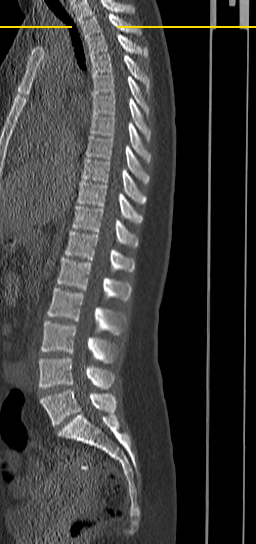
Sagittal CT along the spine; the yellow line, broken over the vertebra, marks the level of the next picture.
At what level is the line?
The slice is at T2.
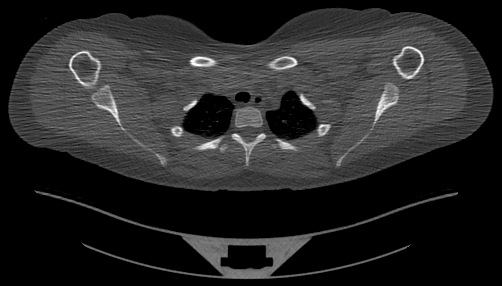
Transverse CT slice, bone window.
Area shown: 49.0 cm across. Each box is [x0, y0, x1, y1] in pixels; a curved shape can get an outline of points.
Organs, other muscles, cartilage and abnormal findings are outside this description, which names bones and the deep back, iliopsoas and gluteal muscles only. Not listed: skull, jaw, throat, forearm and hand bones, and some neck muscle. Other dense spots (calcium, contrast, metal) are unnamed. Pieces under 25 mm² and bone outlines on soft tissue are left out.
T2 vertebra at [235, 107, 262, 126] and [234, 138, 261, 165]. Part of T3 at [220, 144, 227, 151] and [232, 133, 241, 139] and [257, 133, 264, 139]. The left 1st rib is at [300, 93, 314, 108]. The left 2nd rib is at [319, 124, 330, 136]. The left 3rd rib is at [275, 139, 298, 150]. Right 1st rib: [183, 98, 196, 109]. The right 2nd rib is at [171, 126, 182, 136]. Right 3rd rib at [194, 137, 223, 149]. Left clavicle: [267, 56, 297, 70]. Right clavicle at [189, 56, 219, 67]. Left humerus at [392, 45, 424, 80]. The right humerus is at [69, 50, 101, 90]. The left scapula is at [370, 82, 399, 129] and [336, 153, 346, 164] and [356, 133, 368, 145]. Right scapula at [92, 85, 126, 132] and [153, 152, 165, 163]. Left deep back muscles: [252, 144, 279, 168]. The right deep back muscles are at [217, 144, 244, 168].